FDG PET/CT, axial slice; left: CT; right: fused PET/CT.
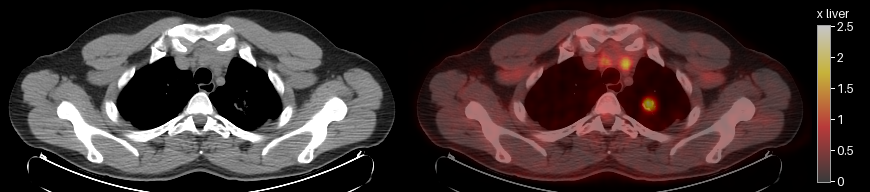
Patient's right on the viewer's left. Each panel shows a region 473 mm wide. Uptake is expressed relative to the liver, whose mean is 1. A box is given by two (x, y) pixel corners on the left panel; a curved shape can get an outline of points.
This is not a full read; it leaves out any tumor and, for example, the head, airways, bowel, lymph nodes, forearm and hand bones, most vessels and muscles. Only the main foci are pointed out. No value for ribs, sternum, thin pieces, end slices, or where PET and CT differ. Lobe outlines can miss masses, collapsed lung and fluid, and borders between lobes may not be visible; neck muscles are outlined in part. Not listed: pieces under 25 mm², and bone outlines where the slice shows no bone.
Thoracic level.
[{"structure": "left upper lobe", "location": "(209, 58)-(280, 130)", "uptake": "mean uptake 0.2 times the liver's"}, {"structure": "right upper lobe", "location": "(118, 58)-(197, 128)", "uptake": "mean uptake 0.2 times the liver's"}, {"structure": "left deep back muscles", "location": "(203, 133)-(231, 155)", "uptake": "mean uptake 0.3 times the liver's"}, {"structure": "right deep back muscles", "location": "(165, 132)-(195, 156)", "uptake": "mean uptake 0.3 times the liver's"}, {"structure": "left clavicle", "location": "(218, 37)-(235, 50)"}, {"structure": "right clavicle", "location": "(173, 40)-(185, 51)"}, {"structure": "left scapula", "location": "outline (332, 98) (344, 103) (345, 114) (340, 120) (333, 120) (327, 125) (326, 134) (314, 148) (309, 161) (298, 160) (311, 137) (306, 132) (290, 135) (281, 142) (277, 141) (263, 153) (271, 142) (288, 131) (303, 127)", "uptake": "mean uptake 0.3 times the liver's"}, {"structure": "right scapula", "location": "outline (63, 102) (72, 104) (89, 125) (125, 141) (135, 149) (136, 154) (119, 141) (96, 134) (91, 141) (102, 159) (90, 160) (88, 149) (75, 132) (72, 123) (57, 113)", "uptake": "mean uptake 0.4 times the liver's"}, {"structure": "sternum", "location": "(173, 24)-(229, 41)"}, {"structure": "vertebrae (parts of two levels)", "location": "(187, 93)-(211, 113) and (169, 117)-(195, 135) and (204, 118)-(228, 137)"}, {"structure": "right ribs", "location": "(150, 47)-(163, 62) and (118, 68)-(134, 87) and (106, 102)-(116, 121) and outline (185, 112) (186, 114) (167, 130) (151, 138) (138, 140) (130, 135) (135, 132) (155, 129)"}, {"structure": "left ribs", "location": "(240, 48)-(255, 66) and (269, 71)-(283, 92) and (279, 107)-(291, 125) and outline (212, 113) (225, 119) (233, 126) (258, 137) (253, 141) (236, 135) (228, 130) (224, 123) (215, 118)"}]
A focus of increased uptake lies in the left lung field, in or next to the left upper lobe, at (236, 99)-(245, 109); peak uptake 2.1 times the liver's mean. Focal uptake in the chest, left of the midline, at (214, 60)-(221, 68): peak uptake 1.8 times the liver's mean.